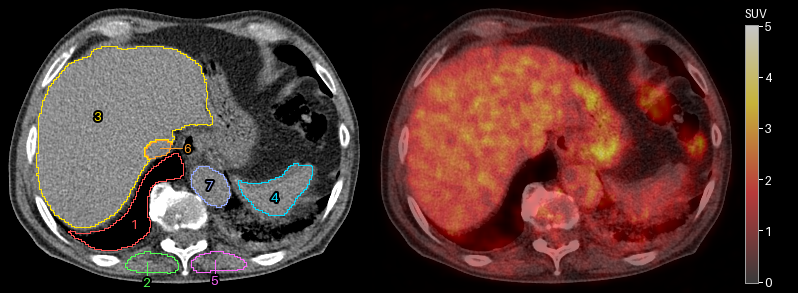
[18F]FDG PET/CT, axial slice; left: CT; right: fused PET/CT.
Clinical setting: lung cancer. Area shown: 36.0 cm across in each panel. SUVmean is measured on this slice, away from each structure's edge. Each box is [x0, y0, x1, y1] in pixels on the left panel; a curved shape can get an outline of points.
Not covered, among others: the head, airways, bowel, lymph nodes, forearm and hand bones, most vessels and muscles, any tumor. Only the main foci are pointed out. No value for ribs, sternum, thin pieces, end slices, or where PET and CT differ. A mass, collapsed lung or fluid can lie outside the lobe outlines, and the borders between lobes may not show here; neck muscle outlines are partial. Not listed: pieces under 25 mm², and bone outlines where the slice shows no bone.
Level of the lung bases and upper abdomen.
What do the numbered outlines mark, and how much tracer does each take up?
1: right lower lobe, SUVmean 0.6, well below the liver
2: right deep back muscles, SUVmean 0.9
3: liver, SUVmean 2.1
4: spleen, SUVmean 1.3, below the liver
5: left deep back muscles, SUVmean 0.7
6: inferior vena cava, SUVmean 1.9, similar to the liver
7: aorta, SUVmean 1.9, similar to the liver
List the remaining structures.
Left lower lobe: [318, 197, 327, 206]
Left upper lobe: outline 284,46 294,46 306,57 329,93 321,89 321,83 315,76 299,73 294,62 281,59 276,51
Stomach: [202, 63, 255, 165]; SUVmean 2.5, above the liver
Vertebrae (parts of two levels): [150, 183, 167, 199] and outline 168,186 176,193 186,193 181,196 168,196 163,213 158,212 155,214 155,219 151,219 150,200 154,199 156,194 166,190 and [181, 213, 206, 229] and [162, 239, 174, 244] and outline 161,243 179,250 195,247 199,243 206,243 206,247 188,256 186,267 184,267 181,257 162,249
Right ribs: [42, 54, 67, 85] and [27, 126, 35, 162] and [36, 197, 67, 242] and [93, 256, 118, 266]
Left ribs: [318, 68, 335, 93] and [339, 125, 347, 147] and [322, 183, 341, 219] and [251, 253, 281, 264]